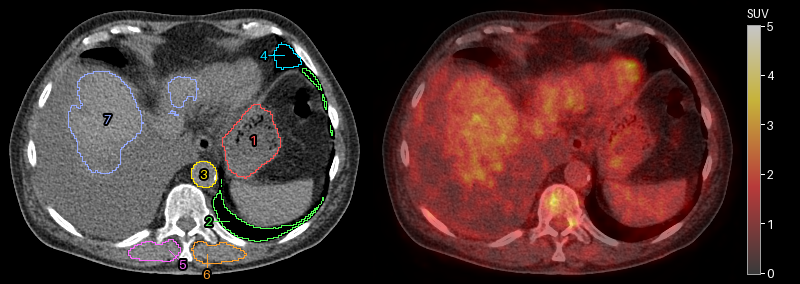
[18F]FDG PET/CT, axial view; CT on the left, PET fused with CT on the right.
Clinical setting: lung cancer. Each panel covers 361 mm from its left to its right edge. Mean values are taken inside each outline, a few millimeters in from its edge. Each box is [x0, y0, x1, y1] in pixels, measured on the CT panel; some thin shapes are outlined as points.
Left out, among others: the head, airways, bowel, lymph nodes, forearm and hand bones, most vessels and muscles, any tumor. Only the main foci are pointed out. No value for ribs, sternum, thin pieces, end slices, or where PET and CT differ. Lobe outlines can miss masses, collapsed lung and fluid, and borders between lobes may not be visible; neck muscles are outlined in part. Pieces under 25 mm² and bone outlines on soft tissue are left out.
Level of the lung bases and upper abdomen.
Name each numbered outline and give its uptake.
1: stomach, SUVmean about 1.7
2: left lower lobe
3: aorta, SUVmean about 1.5
4: left upper lobe
5: right deep back muscles, SUVmean about 0.9
6: left deep back muscles, SUVmean about 1.1
7: liver, SUVmean about 2.2
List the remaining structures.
Right lower lobe: [82, 49, 123, 64]
Right middle lobe: [97, 48, 123, 61]
Spleen: [231, 179, 312, 224]; SUVmean about 1.7
Myocardium: [224, 61, 263, 109]
Right ventricle: [201, 64, 232, 98]; SUVmean about 1.7
Inferior vena cava: [154, 114, 183, 140]; SUVmean about 2.1
Vertebrae (parts of two levels): [156, 185, 216, 243] and [179, 238, 193, 260]; SUVmean about 2.3
Right ribs: [39, 85, 50, 107] and [28, 142, 35, 166] and [50, 210, 83, 237] and [119, 230, 149, 246]
Left ribs: [296, 47, 317, 75] and [328, 107, 337, 129] and [330, 156, 337, 180] and [208, 215, 244, 245] and [279, 224, 307, 243]